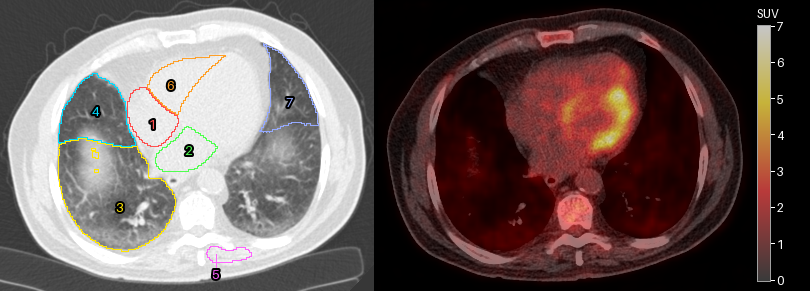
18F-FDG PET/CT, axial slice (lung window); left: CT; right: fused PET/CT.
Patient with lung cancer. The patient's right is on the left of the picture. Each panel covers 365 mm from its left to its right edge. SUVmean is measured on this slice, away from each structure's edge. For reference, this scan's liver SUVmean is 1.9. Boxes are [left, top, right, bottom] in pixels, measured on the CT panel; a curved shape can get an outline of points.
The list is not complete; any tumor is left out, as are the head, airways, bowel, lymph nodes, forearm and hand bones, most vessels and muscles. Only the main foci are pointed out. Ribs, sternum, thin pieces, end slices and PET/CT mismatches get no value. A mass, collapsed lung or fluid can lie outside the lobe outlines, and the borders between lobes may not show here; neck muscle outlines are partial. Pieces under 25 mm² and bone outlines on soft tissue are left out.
Chest.
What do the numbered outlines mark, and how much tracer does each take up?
1: right atrium, SUVmean about 1.2, below the liver
2: left atrium, SUVmean about 1.6, below the liver
3: right lower lobe, SUVmean about 0.8, below the liver
4: right middle lobe, SUVmean about 0.4, well below the liver
5: left deep back muscles, SUVmean about 0.9
6: right ventricle, SUVmean about 1.5, below the liver
7: left upper lobe, SUVmean about 0.6, well below the liver
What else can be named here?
Left lower lobe: [222, 123, 320, 237]; SUVmean about 0.8, below the liver
Myocardium: outline 226,55 237,55 251,64 260,89 260,111 248,136 237,145 224,149 219,148 219,144 235,131 249,103 249,77 240,63 229,63 217,73 205,94 188,113 185,123 179,112 193,87; SUVmean about 3.2, above the liver
Left ventricle: [186, 63, 248, 145]; SUVmean about 2.8, above the liver
Aorta: [198, 169, 225, 193]; SUVmean about 1.4, below the liver
Right deep back muscles: [150, 247, 195, 265]; SUVmean about 0.8
Sternum: [158, 29, 195, 46]
Vertebrae (parts of two levels): [179, 195, 214, 228] and [167, 234, 232, 253] and [198, 250, 205, 265]; SUVmean about 2.5
Right ribs: [92, 60, 100, 68] and [52, 87, 66, 131] and [50, 166, 61, 211] and outline 73,235 98,249 137,259 128,262 106,262 82,248
Left ribs: [259, 32, 282, 49] and [307, 78, 325, 116] and [318, 147, 329, 199] and [253, 237, 289, 246]